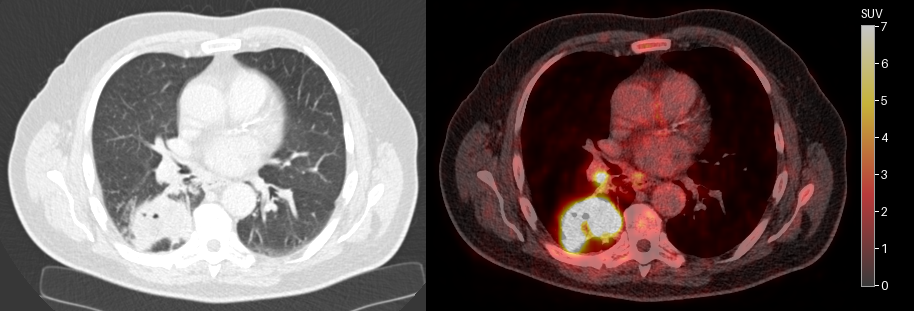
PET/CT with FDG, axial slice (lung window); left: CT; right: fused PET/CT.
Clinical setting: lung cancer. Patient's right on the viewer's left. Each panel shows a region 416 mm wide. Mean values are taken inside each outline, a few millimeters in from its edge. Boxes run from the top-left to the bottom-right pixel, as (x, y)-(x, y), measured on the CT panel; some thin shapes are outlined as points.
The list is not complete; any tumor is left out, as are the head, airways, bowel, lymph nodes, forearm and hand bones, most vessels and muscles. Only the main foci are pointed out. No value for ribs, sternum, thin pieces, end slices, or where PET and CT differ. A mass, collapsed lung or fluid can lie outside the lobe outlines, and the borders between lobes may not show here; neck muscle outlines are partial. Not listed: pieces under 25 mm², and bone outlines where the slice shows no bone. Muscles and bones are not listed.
The slice passes through the chest.
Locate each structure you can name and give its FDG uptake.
The left lower lobe is at (237, 178)-(335, 257), SUVmean about 0.6. Right lower lobe, (95, 158)-(160, 231) and (187, 185)-(204, 207) and (154, 240)-(169, 251) and (173, 241)-(183, 248) and (183, 178)-(190, 184) and (177, 193)-(184, 198), SUVmean about 0.6. Right middle lobe, (92, 94)-(178, 169), SUVmean about 0.6. The left upper lobe is at (234, 47)-(345, 199), SUVmean about 0.4. The right upper lobe is at outline (151, 52) (213, 59) (185, 84) (178, 100) (142, 93) (126, 94) (105, 110) (92, 133) (95, 107) (109, 78) (132, 58) and (92, 150)-(108, 162), SUVmean about 0.3. The left atrium is at (208, 137)-(256, 171), SUVmean about 1.6. The aorta is at (185, 84)-(225, 120) and (222, 183)-(254, 216), SUVmean about 1.6. Junction of the right ventricular outflow tract and the main pulmonary artery, (229, 74)-(267, 117), SUVmean about 1.4.
Increased uptake in the chest, right of the midline, next to the right lower lobe and a right rib covers (128, 168)-(194, 255) (peak over SUV 7, where the scale ends). There is a focus of increased uptake in the chest, near the midline (peak SUV 4.1 in this picture), at (202, 173)-(213, 184).